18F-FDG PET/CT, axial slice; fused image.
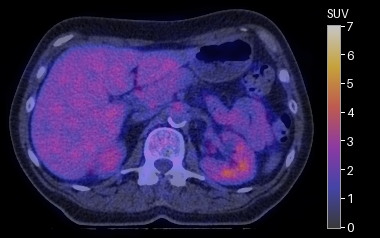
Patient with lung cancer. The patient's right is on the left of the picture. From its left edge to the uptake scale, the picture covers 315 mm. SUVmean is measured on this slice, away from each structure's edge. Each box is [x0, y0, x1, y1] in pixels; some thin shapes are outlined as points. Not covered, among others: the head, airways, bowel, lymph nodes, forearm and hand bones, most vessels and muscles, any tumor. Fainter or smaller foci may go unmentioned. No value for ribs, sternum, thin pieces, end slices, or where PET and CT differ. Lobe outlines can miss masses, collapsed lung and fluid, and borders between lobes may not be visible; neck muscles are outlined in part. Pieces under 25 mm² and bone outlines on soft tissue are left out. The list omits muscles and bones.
Abdominal level.
The left kidney is at [200, 132, 256, 184], SUVmean about 2.7. Right kidney, [92, 141, 125, 177], SUVmean about 2.6. Liver, [31, 45, 198, 178], SUVmean about 2.3. The pancreas is at [139, 68, 194, 106], SUVmean about 2.0. Spleen: [265, 153, 279, 172]. Stomach [189, 38, 251, 81]: SUVmean about 0.8. Aorta, [168, 104, 187, 124], SUVmean about 1.8. The inferior vena cava is at [132, 107, 154, 121].